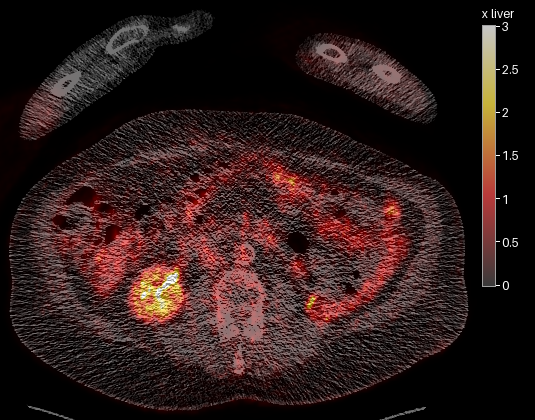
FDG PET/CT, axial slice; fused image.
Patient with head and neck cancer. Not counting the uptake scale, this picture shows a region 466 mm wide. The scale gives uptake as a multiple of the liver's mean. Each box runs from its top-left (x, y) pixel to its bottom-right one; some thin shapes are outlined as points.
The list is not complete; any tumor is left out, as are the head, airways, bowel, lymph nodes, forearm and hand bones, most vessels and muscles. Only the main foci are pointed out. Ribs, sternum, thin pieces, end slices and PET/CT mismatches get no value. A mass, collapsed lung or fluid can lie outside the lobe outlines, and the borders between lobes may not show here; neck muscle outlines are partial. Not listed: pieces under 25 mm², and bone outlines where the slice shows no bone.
Abdominal level.
Anatomy and uptake:
Left kidney: (319, 280) to (343, 315); mean uptake 0.5 times the liver's
Right kidney: (126, 266) to (182, 325); mean uptake 1.7 times the liver's
Liver: (97, 227) to (133, 292); mean uptake on this slice 0.8 times the whole liver's mean
Pancreas: (212, 224) to (229, 229)
Aorta: (230, 244) to (254, 266); mean uptake 0.8 times the liver's
Inferior vena cava: (201, 250) to (222, 268); mean uptake 0.8 times the liver's
Left deep back muscles: (248, 328) to (313, 373); mean uptake 0.2 times the liver's
Right deep back muscles: (169, 331) to (232, 373); mean uptake 0.2 times the liver's
Left psoas: (268, 277) to (295, 316); mean uptake 0.2 times the liver's
Right psoas: (185, 279) to (212, 318); mean uptake 0.3 times the liver's
Vertebrae (parts of two levels): (206, 271) to (265, 341) and (227, 325) to (238, 336) and (243, 327) to (255, 338) and (234, 349) to (242, 372); mean uptake 0.5 times the liver's
Increased uptake in or close to the right kidney lies at (141, 271) to (179, 311) and (141, 281) to (145, 286); highest among them: peak over 3 x liver, where the scale ends.